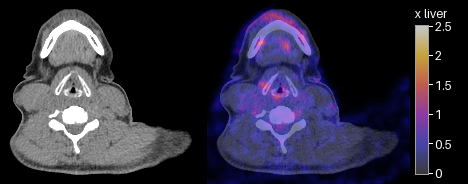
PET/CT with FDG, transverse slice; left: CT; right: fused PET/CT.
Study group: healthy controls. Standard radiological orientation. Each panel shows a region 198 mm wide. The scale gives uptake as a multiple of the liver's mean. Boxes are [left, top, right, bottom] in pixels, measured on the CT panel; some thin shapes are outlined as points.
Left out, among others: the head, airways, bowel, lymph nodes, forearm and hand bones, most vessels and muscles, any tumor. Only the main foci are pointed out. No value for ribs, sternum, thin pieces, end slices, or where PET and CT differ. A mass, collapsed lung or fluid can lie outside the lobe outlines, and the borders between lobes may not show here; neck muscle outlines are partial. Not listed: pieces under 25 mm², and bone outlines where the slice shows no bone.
Level of the middle cervical spine.
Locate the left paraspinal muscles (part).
At [82, 138, 100, 154].
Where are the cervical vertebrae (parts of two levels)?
At [64, 106, 84, 122] and [78, 114, 86, 122] and outline 51,120 63,125 64,130 71,135 80,134 85,126 94,120 97,120 98,125 78,138 75,143 78,148 78,151 76,151 73,140 61,128 56,130 51,127.
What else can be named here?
Right paraspinal muscles (part): [48, 142, 63, 153]